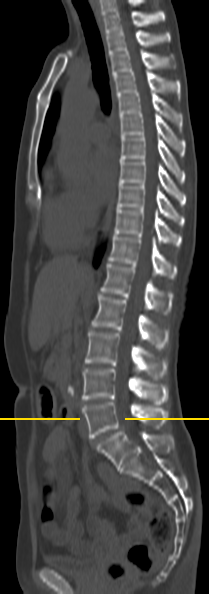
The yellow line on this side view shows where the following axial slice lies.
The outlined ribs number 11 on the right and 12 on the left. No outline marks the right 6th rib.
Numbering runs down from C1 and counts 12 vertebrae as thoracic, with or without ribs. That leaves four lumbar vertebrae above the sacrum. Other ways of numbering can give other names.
The line crosses the L4 vertebral body.
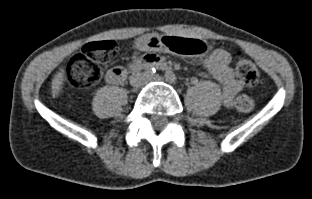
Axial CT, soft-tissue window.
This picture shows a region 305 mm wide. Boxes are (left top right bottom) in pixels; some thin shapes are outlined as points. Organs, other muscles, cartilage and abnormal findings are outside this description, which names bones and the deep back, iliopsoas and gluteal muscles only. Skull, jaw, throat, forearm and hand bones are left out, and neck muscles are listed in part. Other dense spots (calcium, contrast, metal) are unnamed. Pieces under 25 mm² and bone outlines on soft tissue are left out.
The L4 vertebra is at (127 82 181 165). Left ilium at outline 282,86 284,99 281,107 256,125 230,152 222,152 222,140 257,116. The right ilium is at outline 34,99 71,125 90,132 97,139 97,145 88,147 51,125 39,113. Left deep back muscles: (165 139 217 175). Right deep back muscles at (99 134 150 176). Left psoas: (185 82 220 116). The right psoas is at (91 85 127 116).